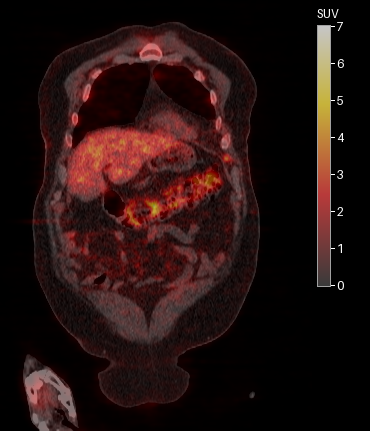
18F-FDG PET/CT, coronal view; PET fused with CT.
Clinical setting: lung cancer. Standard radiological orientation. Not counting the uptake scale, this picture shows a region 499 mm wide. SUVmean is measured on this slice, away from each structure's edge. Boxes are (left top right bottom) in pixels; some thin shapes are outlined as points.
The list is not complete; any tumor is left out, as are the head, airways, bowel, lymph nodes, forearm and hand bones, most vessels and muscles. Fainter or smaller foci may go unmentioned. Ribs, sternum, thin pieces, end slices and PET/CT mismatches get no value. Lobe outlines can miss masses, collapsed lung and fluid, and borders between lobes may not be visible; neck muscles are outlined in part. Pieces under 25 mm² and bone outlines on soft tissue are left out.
The plane lies in the front part of the trunk.
The liver is at (66 129 174 205), SUVmean 2.4. Right middle lobe, (72 92 142 145), SUVmean 0.5, well below the liver. Left upper lobe, (154 66 213 117), SUVmean 0.5, well below the liver. The right upper lobe is at (90 64 148 96), SUVmean 0.4, well below the liver. Stomach, (146 141 196 171), SUVmean 1.2, below the liver. Right ventricle, (152 109 195 138), SUVmean 1.2, below the liver. The sternum is at (140 43 161 61). Right ribs: (93 71 99 78) and (83 84 89 100) and (72 114 76 123) and (65 135 70 143). Left ribs: (197 71 203 80) and (210 90 215 104) and (216 116 220 128) and (222 135 229 147).
There is also increased uptake at (149 202 156 215) (peak SUV 5.6 in this picture), outside the named organs.